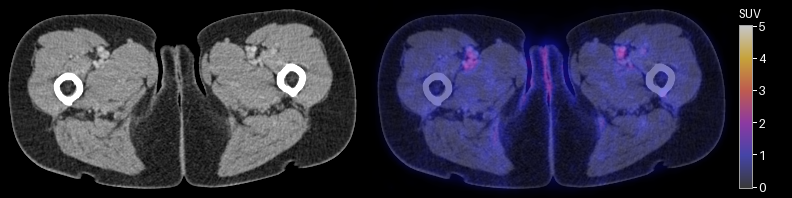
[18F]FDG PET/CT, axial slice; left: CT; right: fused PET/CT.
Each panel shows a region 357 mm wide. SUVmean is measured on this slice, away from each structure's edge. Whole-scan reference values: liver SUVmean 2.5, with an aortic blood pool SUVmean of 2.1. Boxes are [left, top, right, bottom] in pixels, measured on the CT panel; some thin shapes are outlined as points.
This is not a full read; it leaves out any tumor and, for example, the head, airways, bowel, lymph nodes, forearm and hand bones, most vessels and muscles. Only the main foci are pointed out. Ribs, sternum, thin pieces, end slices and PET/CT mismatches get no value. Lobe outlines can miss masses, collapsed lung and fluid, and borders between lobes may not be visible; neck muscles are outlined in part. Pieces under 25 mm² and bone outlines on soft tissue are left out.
Upper thighs.
| Structure | Location | Uptake |
|---|---|---|
| left gluteus maximus | [227, 109, 304, 168] | SUVmean 0.6 |
| right gluteus maximus | [56, 120, 136, 170] | SUVmean 0.6 |
| left femur | [277, 63, 305, 96] | SUVmean 0.7 |
| right femur | [54, 72, 82, 105] | SUVmean 0.7 |